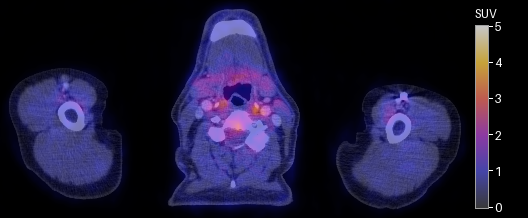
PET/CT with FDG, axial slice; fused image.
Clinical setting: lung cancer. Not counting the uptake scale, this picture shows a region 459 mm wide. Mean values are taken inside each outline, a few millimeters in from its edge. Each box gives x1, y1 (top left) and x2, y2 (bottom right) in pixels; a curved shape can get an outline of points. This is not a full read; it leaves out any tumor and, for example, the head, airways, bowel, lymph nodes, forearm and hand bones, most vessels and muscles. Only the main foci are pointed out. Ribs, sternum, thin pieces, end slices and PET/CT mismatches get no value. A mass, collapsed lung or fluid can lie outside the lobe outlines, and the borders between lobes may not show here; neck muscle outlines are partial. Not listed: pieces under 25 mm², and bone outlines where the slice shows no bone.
Level of the middle cervical spine.
Left humerus, x1=386 y1=112 x2=410 y2=143, SUVmean about 1.0. Right humerus, x1=58 y1=101 x2=84 y2=131, SUVmean about 0.9. The cervical vertebrae (parts of two levels) are at x1=224 y1=111 x2=266 y2=130 and x1=212 y1=117 x2=218 y2=122 and x1=210 y1=128 x2=222 y2=133 and x1=210 y1=132 x2=223 y2=141 and x1=246 y1=132 x2=268 y2=150, SUVmean about 2.0.